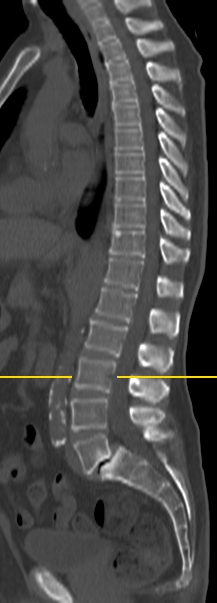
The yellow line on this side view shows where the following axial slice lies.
The slice is at L3.
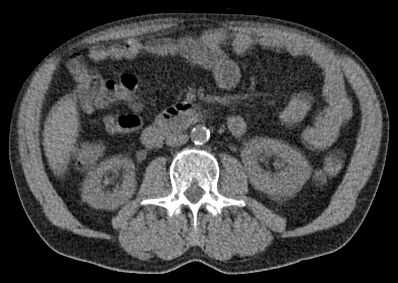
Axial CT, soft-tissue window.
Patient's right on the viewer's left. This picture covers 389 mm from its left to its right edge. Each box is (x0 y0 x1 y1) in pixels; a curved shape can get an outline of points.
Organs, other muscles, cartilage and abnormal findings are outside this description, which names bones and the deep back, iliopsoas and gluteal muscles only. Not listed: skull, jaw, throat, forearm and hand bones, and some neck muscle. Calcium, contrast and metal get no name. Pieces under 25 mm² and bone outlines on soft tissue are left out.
Structures:
- L3 vertebra: outline 187,149 210,154 218,166 216,192 225,199 241,200 243,205 220,205 219,212 210,202 200,202 194,224 193,209 189,204 180,202 170,215 164,205 144,204 144,200 164,199 173,193 171,163 177,154
- Left deep back muscles: (202 208 266 258)
- Right deep back muscles: (122 208 190 256)
- Left psoas: (220 154 247 195)
- Right psoas: (140 157 166 195)